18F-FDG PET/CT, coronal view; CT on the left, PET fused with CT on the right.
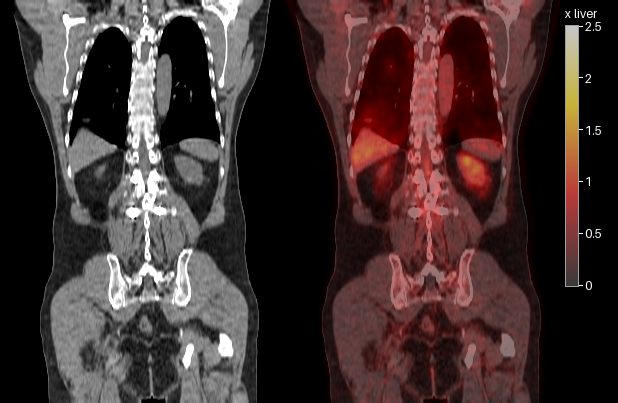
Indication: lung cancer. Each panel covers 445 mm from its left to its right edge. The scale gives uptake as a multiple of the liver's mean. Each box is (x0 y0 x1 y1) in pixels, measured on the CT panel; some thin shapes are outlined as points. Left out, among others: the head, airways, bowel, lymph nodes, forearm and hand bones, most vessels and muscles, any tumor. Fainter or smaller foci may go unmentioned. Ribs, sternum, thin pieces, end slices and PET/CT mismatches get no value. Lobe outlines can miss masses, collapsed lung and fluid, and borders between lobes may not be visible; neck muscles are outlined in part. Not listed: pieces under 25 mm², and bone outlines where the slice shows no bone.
The plane lies in the back part of the trunk.
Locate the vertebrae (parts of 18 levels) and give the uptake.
At (142 0 145 2) and (143 6 146 11) and (143 16 147 24) and (158 16 163 24) and (140 25 154 36) and (129 31 144 43) and (148 34 156 43) and (137 44 140 58) and (147 47 153 61) and (134 62 153 77) and (132 78 152 90) and (131 91 152 105) and (131 106 152 121) and (130 122 152 136) and (132 137 139 152) and (145 137 153 152) and (149 150 155 161) and (131 153 138 165) and (131 169 144 193) and (147 169 157 193) and (133 184 138 196) and outline 153,184 157,184 158,191 166,191 166,193 161,193 160,196 154,197 152,208 142,208 142,200 145,194 148,194 149,197 153,196 and (171 206 175 215) and (145 212 149 227) and (145 231 149 246) and (145 247 150 258); about 0.6 x liver.
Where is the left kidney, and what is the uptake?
At (175 156 203 183); about 1.2 x liver.
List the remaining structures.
Spleen: (179 137 218 161); about 0.6 x liver
Right gluteus maximus: (53 278 99 402) and (115 366 124 377); about 0.2 x liver
Left pelvic bone: (180 331 182 336)
Right kidney: (95 166 105 177)
Left gluteus maximus: (207 294 245 340) and (205 375 227 402); about 0.2 x liver
Right iliac bone: (107 253 124 308); about 0.5 x liver
Lower lobe of the left lung: (158 44 218 146); about 0.3 x liver
Upper lobe of the left lung: (161 16 207 58); about 0.3 x liver
Liver: (70 131 115 171); mean uptake on this slice 1.0 times the whole liver's mean
Left ribs: (164 9 195 18) and (198 22 205 30) and (157 31 161 36) and (205 37 210 46) and (154 47 156 52) and (208 53 212 61) and (209 69 213 80) and (211 91 215 99) and (216 112 220 121) and (221 134 223 146) and (155 134 157 143) and (157 153 160 158) and (221 169 223 174)
Left scapula: outline 202,0 223,0 224,3 229,3 230,6 237,6 234,21 232,24 231,21 226,28 226,61 223,72 223,86 219,86 219,81 222,77 225,61 224,25 215,11 209,11 208,8 202,5; about 0.4 x liver
Right gluteus medius: (84 256 109 299); about 0.3 x liver
Left iliac bone: (175 250 191 305); about 0.5 x liver
Right scapula: outline 64,12 66,12 66,15 67,16 71,16 71,18 72,19 84,19 83,24 73,24 72,25 72,27 70,27 68,31 68,36 67,37 67,46 66,47 66,52 65,53 65,55 66,56 66,61 67,62 67,74 66,75 66,80 65,81 65,86 66,87 66,96 64,96 64,81 65,80 65,75 66,74 66,62 65,61 65,50 67,46 67,31 65,27 64,22 62,21 62,16 64,15; about 0.5 x liver
Left humerus: (224 0 243 5)
Right paraspinal muscles: (110 212 143 271) and (124 0 142 30); about 0.4 x liver
Aorta: (157 53 171 115); about 0.7 x liver
Left gluteus medius: (189 253 229 308); about 0.2 x liver
Left paraspinal muscles: (151 219 182 258) and (148 0 164 27); about 0.4 x liver
Left ischium: (183 344 193 368)
Right ribs: (93 25 107 33) and (118 25 128 33) and (85 41 92 49) and (132 44 135 52) and (80 56 86 65) and (133 59 135 65) and (76 72 80 83) and (72 91 77 102) and (128 100 129 108) and (67 109 71 121) and (129 119 130 124) and (65 134 68 146) and (128 134 130 143) and (126 153 130 161) and (67 166 69 177)
Sacrum: outline 145,262 147,266 152,266 156,272 160,272 162,278 168,275 169,272 174,272 174,277 171,277 168,281 169,287 175,287 174,302 168,302 164,291 160,290 154,280 154,275 146,271 145,274 140,275 141,283 133,291 133,302 123,305 122,291 129,286 128,281 125,280 125,275 128,278 133,278 145,265 and (139 291 158 299); about 0.5 x liver
Lower lobe of the right lung: (70 47 130 146); about 0.4 x liver
Upper lobe of the right lung: (89 28 128 55); about 0.3 x liver
Left femur: (219 334 232 358)